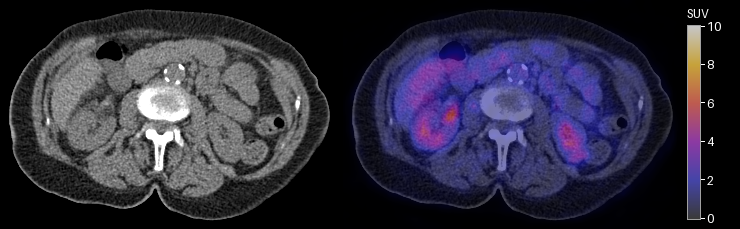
[18F]FDG PET/CT, transverse slice; left: CT; right: fused PET/CT.
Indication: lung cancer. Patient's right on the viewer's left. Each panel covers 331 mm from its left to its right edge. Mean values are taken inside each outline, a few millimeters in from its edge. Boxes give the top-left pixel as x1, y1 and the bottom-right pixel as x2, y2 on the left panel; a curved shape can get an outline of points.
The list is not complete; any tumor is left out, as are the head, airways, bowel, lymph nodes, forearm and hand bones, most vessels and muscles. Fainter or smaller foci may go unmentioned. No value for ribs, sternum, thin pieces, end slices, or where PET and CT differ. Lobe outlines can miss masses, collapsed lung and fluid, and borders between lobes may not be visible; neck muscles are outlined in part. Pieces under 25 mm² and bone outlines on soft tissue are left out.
The slice passes through the abdomen.
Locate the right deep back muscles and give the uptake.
At x1=91 y1=141 x2=151 y2=185; SUVmean 1.0.
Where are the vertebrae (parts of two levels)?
Outline 146,90 151,92 150,102 155,107 169,114 185,112 185,116 174,120 145,116 138,109 137,101 and x1=135 y1=127 x2=144 y2=137 and x1=174 y1=129 x2=184 y2=145 and x1=146 y1=130 x2=173 y2=170.
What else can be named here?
Right psoas: x1=120 y1=94 x2=134 y2=126; SUVmean 1.7
Left psoas: x1=191 y1=103 x2=207 y2=136; SUVmean 1.0
Pancreas: x1=134 y1=44 x2=174 y2=65; SUVmean 2.3
Inferior vena cava: x1=134 y1=69 x2=154 y2=82
Left kidney: x1=208 y1=114 x2=242 y2=162; SUVmean 3.2
Right kidney: x1=68 y1=107 x2=116 y2=150; SUVmean 3.6
Stomach: x1=192 y1=43 x2=225 y2=65; SUVmean 1.7
Aorta: x1=165 y1=63 x2=185 y2=82; SUVmean 2.2
Liver: x1=51 y1=57 x2=100 y2=128; SUVmean 2.9
Left deep back muscles: x1=166 y1=144 x2=220 y2=194; SUVmean 0.9
On PET there is increased uptake at x1=219 y1=125 x2=234 y2=147, in or next to the left kidney (peak SUV 5.0 in this picture). On PET there is increased uptake at x1=76 y1=120 x2=87 y2=138, x1=90 y1=135 x2=98 y2=144 and x1=101 y1=107 x2=114 y2=122, in or next to the right kidney (brightest of these: peak SUV 6.0 in this picture).